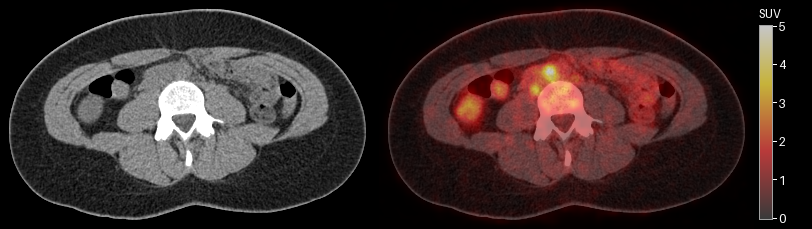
FDG PET/CT, transverse slice; CT on the left, PET fused with CT on the right.
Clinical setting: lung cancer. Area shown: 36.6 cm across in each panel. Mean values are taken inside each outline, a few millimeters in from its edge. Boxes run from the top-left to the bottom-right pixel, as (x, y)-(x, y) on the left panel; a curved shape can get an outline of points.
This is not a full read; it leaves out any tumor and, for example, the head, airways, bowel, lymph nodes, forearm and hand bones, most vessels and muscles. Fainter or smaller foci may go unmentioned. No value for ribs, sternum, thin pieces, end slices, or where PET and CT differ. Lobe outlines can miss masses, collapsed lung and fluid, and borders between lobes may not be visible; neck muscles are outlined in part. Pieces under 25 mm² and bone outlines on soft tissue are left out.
The slice passes through the abdomen.
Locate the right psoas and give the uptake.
At (118, 90)-(158, 129); SUVmean about 1.0.
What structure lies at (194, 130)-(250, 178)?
Left deep back muscles, SUVmean about 0.7.
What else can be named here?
Left psoas: (204, 83)-(243, 121); SUVmean about 0.7
Vertebrae (parts of two levels): (154, 82)-(223, 139) and (198, 126)-(207, 135) and (164, 128)-(172, 138) and (187, 151)-(190, 164); SUVmean about 2.1
Right kidney: (79, 96)-(101, 121); SUVmean about 2.7
Right deep back muscles: (121, 137)-(183, 182); SUVmean about 0.7
Aorta: (174, 62)-(190, 78)
There is also increased uptake at (166, 67)-(174, 76) (peak over SUV 5, where the scale ends), outside the named organs.